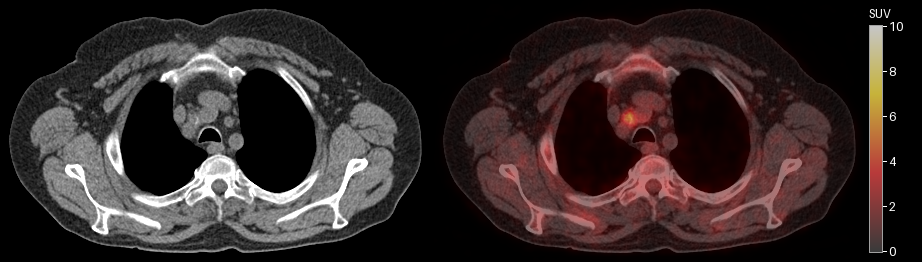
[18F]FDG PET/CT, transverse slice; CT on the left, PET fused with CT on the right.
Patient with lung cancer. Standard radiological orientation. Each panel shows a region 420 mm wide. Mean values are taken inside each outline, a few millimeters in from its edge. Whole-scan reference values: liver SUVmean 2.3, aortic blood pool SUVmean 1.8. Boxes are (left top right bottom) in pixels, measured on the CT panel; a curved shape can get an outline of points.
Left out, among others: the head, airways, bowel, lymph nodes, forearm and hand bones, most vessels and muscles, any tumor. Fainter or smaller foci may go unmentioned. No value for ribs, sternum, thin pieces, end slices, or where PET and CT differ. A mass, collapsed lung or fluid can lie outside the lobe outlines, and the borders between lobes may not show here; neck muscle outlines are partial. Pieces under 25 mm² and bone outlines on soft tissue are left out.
Thoracic level.
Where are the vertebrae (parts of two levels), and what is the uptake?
At (199 154 234 175) and outline 232,171 234,171 234,183 239,188 246,188 247,190 251,191 252,194 252,201 251,203 249,203 248,201 242,200 241,198 239,198 238,196 235,195 229,195 228,196 225,195 225,191 227,190 229,185 227,184 227,182 221,176 216,176 214,180 211,182 211,184 209,185 209,187 211,188 212,192 214,193 214,195 204,195 201,198 199,198 198,200 196,200 194,203 191,204 189,204 185,201 187,196 193,190 197,190 198,188 200,188 204,184 205,177 207,176 223,176 224,174 231,173 and (216 201 221 218); SUVmean 2.1.
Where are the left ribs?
At (281 70 312 109) and outline 238,170 253,184 270,193 292,190 315,173 315,178 300,195 284,203 275,203 255,195 240,184 236,177.
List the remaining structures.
Left deep back muscles: (224 199 252 218); SUVmean 1.0
Right deep back muscles: (184 199 214 221); SUVmean 1.1
Left scapula: outline 354,158 365,159 367,163 351,175 339,200 338,211 346,221 344,225 333,226 335,215 328,204 308,207 295,217 276,223 279,218 334,193 341,185 349,161; SUVmean 1.5
Sternum: (176 52 233 79)
Right scapula: outline 69,164 81,166 87,189 98,203 157,221 160,228 111,214 106,233 93,229 97,219 95,206 82,183 65,171; SUVmean 1.8
Right upper lobe: (122 84 204 193); SUVmean 0.5, well below the liver
Left upper lobe: (236 71 314 192); SUVmean 0.4, well below the liver
Right ribs: (107 134 123 173) and outline 196,172 201,175 201,182 180,200 155,206 136,198 172,193 190,183
A focus of increased uptake lies in the chest, right of the midline, at (188 110 204 125); peak SUV 5.6 in this picture.